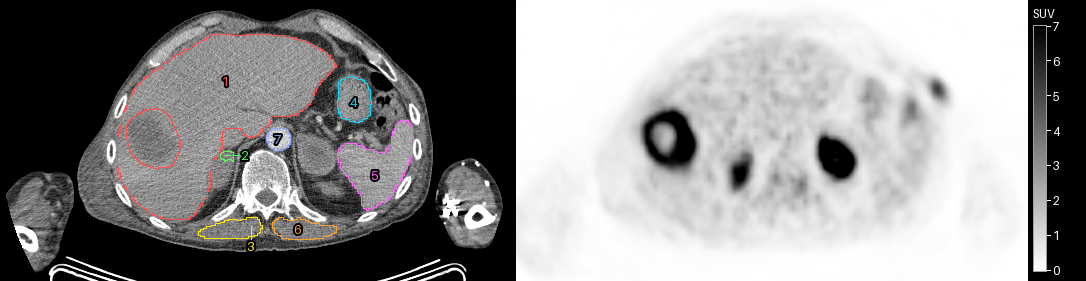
[18F]FDG PET/CT, axial view; CT on the left, PET in inverted gray scale on the right.
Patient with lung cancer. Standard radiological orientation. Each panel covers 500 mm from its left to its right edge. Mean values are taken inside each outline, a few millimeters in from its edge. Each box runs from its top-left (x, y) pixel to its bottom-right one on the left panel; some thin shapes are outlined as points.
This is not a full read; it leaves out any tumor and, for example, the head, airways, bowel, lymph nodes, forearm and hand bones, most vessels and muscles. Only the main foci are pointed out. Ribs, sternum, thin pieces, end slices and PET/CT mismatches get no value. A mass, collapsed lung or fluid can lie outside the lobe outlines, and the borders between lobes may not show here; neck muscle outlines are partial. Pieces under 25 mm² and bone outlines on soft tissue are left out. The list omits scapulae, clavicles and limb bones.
Abdominal level.
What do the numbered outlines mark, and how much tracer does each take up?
1: liver, SUVmean about 1.4
2: right adrenal gland
3: right deep back muscles, SUVmean about 0.8
4: stomach, SUVmean about 2.1
5: spleen, SUVmean about 1.4
6: left deep back muscles, SUVmean about 0.7
7: aorta, SUVmean about 1.6
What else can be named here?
Inferior vena cava: (221, 129) to (243, 147); SUVmean about 1.4
Portal and splenic vein: (368, 137) to (379, 147)
Vertebra: (243, 151) to (293, 218); SUVmean about 1.9
Right ribs: (149, 60) to (159, 65) and (115, 96) to (125, 118) and (107, 142) to (114, 162) and (117, 185) to (131, 205) and (214, 191) to (242, 220) and (151, 217) to (170, 228)
Left ribs: (374, 54) to (396, 81) and (409, 105) to (419, 124) and (414, 140) to (420, 159) and (395, 177) to (410, 198) and (290, 191) to (322, 221) and (357, 212) to (374, 221)
There is also increased uptake at (417, 83) to (426, 95) (peak SUV 5.4 in this picture), outside the named organs. Uptake is also increased at (126, 108) to (180, 169), (301, 138) to (340, 180) and (215, 156) to (233, 188) (highest among them: peak over SUV 7, where the scale ends).